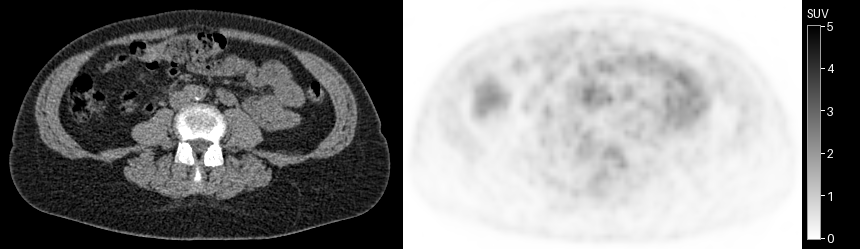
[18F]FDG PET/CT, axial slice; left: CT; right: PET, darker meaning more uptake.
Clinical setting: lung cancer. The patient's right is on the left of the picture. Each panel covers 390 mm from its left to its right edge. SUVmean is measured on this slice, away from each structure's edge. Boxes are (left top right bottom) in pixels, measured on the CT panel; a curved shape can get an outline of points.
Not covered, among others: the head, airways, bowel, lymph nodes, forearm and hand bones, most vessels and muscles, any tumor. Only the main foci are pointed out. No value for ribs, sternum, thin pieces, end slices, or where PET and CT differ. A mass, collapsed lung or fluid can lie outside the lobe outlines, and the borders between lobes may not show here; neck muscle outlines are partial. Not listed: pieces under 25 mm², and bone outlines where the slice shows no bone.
The slice passes through the abdomen.
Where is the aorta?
At (193 88 202 96).
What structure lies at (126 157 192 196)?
Right deep back muscles, SUVmean about 0.6.
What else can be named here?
Right common iliac artery: (186 86 192 93)
Right psoas: (135 108 172 144); SUVmean about 0.8
Inferior vena cava: (170 91 189 107); SUVmean about 1.7
Left deep back muscles: (206 157 266 198); SUVmean about 0.7
Left psoas: (227 109 260 145); SUVmean about 0.9
Vertebrae (parts of two levels): (175 106 225 164) and (183 152 192 164) and (206 152 215 165)